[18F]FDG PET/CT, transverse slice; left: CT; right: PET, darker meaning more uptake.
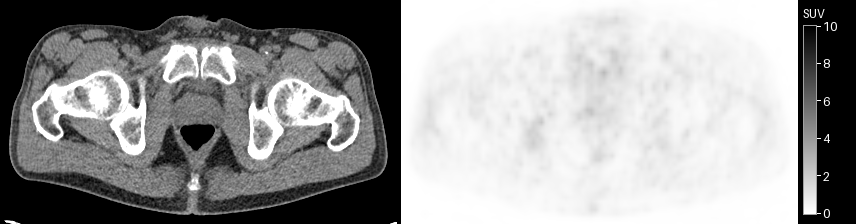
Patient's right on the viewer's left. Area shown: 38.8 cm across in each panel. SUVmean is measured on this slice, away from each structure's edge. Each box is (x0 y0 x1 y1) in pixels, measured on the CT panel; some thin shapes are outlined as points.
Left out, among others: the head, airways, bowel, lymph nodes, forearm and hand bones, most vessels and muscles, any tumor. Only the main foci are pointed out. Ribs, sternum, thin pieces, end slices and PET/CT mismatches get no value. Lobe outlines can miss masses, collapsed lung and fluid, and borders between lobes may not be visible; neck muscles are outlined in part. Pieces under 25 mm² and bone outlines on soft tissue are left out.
Pelvis.
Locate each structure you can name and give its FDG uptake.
Anatomy and uptake:
- Urinary bladder: (195 83 210 89)
- Right femoral artery: (122 44 128 52)
- Left femoral vein: (262 49 267 54)
- Right femoral vein: (129 46 139 56)
- Left gluteus maximus: (211 144 368 197); SUVmean 0.5
- Right gluteus maximus: (23 137 174 196); SUVmean 0.4
- Left iliopsoas: (280 47 327 86); SUVmean 0.6
- Right iliopsoas: (80 41 119 63); SUVmean 0.5
- Left acetabulum and ischium: (248 103 282 159); SUVmean 0.8
- Left pubic bone: (200 47 234 83); SUVmean 1.5
- Right ischium: (111 97 145 154); SUVmean 1.2
- Right pubic bone: (163 44 198 83); SUVmean 1.4
- Right acetabulum and superior pubic ramus: (139 78 144 92)
- Coccyx or lowest sacrum: (189 177 198 189)
- Left femur: (267 77 359 151); SUVmean 0.4
- Right femur: (32 70 128 140); SUVmean 0.6